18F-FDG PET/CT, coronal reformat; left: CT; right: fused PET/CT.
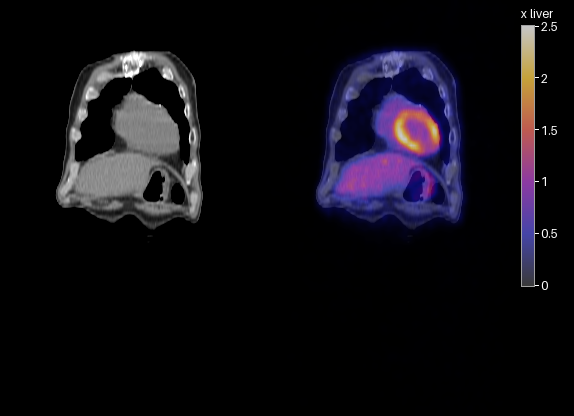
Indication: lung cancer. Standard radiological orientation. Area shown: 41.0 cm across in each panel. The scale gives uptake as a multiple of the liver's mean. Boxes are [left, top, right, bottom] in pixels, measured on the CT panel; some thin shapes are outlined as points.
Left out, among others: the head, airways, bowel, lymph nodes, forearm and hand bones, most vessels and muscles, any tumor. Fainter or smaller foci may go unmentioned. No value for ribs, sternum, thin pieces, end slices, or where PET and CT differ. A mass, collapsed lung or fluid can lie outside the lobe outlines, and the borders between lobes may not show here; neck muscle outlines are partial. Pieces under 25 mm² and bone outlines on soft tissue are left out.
The plane lies in the front part of the trunk.
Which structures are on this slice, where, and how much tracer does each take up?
Liver, [76, 153, 158, 196], here 1.0 times the whole liver's mean. Lower lobe of the right lung: [77, 156, 79, 159]. The middle lobe of the right lung is at [76, 97, 119, 155], about 0.2 x liver. Upper lobe of the left lung, outline 153,69 164,81 174,84 179,99 182,100 182,112 188,125 187,162 184,162 180,152 179,122 172,118 169,109 163,102 156,102 155,99 149,99 140,90 134,90 133,81 136,75 144,75 145,72 152,72, about 0.2 x liver. Upper lobe of the right lung: [92, 78, 130, 102]. The stomach with its contents is at [142, 169, 169, 202], about 0.6 x liver. The heart muscle is at [147, 113, 179, 152], up to 2.4 x liver. Left ventricle at [159, 125, 174, 146]. Right ventricle, [115, 94, 165, 152], about 1.2 x liver. Sternum at [122, 53, 143, 77]. Left ribs: [180, 88, 184, 96] and [184, 106, 188, 118] and [189, 131, 195, 140].